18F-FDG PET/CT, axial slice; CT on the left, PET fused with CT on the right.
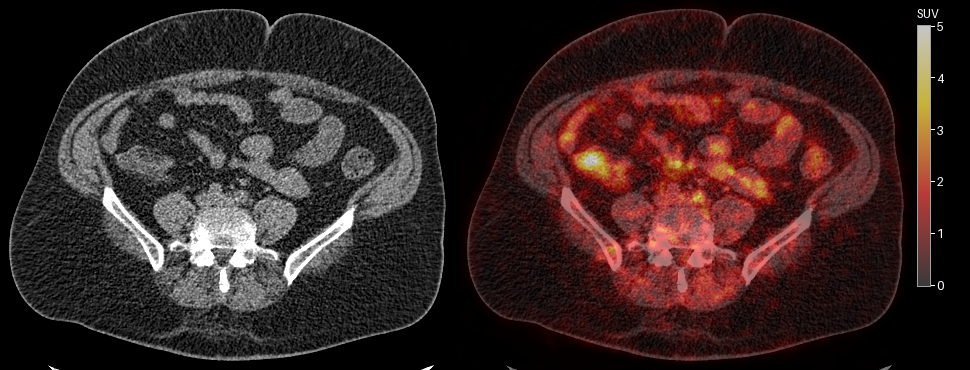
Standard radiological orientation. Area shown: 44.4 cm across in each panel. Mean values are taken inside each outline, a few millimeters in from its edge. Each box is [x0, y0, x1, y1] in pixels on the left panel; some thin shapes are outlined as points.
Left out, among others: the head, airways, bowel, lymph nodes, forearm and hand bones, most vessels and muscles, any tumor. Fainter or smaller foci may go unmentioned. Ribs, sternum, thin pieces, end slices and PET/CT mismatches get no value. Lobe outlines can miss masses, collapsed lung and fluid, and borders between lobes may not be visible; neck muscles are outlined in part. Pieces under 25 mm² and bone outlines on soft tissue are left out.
Level of the iliac crests.
[{"structure": "left common iliac artery", "location": "[234, 190, 248, 202]"}, {"structure": "right common iliac artery", "location": "[209, 183, 221, 195]"}, {"structure": "left common iliac vein", "location": "[213, 194, 236, 204]"}, {"structure": "right common iliac vein", "location": "[196, 193, 212, 205]"}, {"structure": "left deep back muscles", "location": "[231, 271, 279, 309]", "uptake": "SUVmean 1.6"}, {"structure": "right deep back muscles", "location": "[165, 262, 216, 306]", "uptake": "SUVmean 1.2"}, {"structure": "left gluteus medius", "location": "[306, 236, 353, 273]", "uptake": "SUVmean 0.7"}, {"structure": "right gluteus medius", "location": "[100, 213, 145, 261]", "uptake": "SUVmean 0.9"}, {"structure": "left psoas", "location": "[256, 197, 295, 238]", "uptake": "SUVmean 1.2"}, {"structure": "right psoas", "location": "[154, 193, 192, 233]", "uptake": "SUVmean 1.1"}, {"structure": "left ilium", "location": "outline 353,205 352,225 323,245 288,284 283,276 288,257 327,230", "uptake": "SUVmean 1.2"}, {"structure": "right ilium", "location": "outline 105,186 110,186 128,215 162,246 164,262 158,272 152,267 142,243 103,205", "uptake": "SUVmean 1.4"}, {"structure": "vertebrae (parts of two levels)", "location": "[171, 222, 276, 262] and [199, 259, 212, 265] and [234, 260, 244, 265] and [219, 276, 228, 290]", "uptake": "SUVmean 1.5"}]
There is also increased uptake at [125, 154, 141, 167] (peak above SUV 5, the top of the scale), outside the named organs.